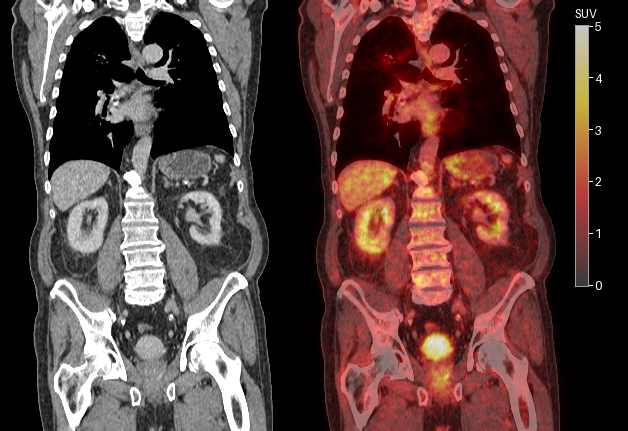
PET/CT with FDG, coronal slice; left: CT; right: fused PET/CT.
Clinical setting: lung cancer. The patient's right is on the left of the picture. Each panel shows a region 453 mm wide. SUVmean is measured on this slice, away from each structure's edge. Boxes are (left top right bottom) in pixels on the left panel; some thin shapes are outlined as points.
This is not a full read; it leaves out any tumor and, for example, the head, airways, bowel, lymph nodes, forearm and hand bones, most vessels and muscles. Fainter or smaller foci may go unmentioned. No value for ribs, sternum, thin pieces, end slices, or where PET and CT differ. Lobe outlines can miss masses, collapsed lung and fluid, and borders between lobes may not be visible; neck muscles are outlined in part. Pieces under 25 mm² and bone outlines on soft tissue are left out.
The plane lies in the middle of the trunk.
Outlined structures:
- Left adrenal gland: (163 176 172 188)
- Right adrenal gland: (107 180 111 186)
- Urinary bladder: (147 358 157 363)
- Left kidney: (181 191 221 244); SUVmean 2.3, similar to the liver
- Right kidney: (67 197 107 252); SUVmean 2.8, similar to the liver
- Liver: (51 161 109 211); SUVmean 2.6
- Left lower lobe: (151 88 233 158); SUVmean 0.4, well below the liver
- Right lower lobe: (48 79 131 177) and (116 69 131 80); SUVmean 0.4, well below the liver
- Left upper lobe: (144 13 217 102); SUVmean 0.5, well below the liver
- Right upper lobe: (62 17 129 85); SUVmean 0.7, well below the liver
- Spleen: (214 156 225 162)
- Stomach: (158 150 209 179); SUVmean 2.1, below the liver
- Left atrium: (123 96 145 117); SUVmean 2.2, below the liver
- Aorta: (132 135 151 175) and (142 45 162 61); SUVmean 1.7, below the liver
- Left iliac vein: (167 300 178 314)
- Portal and splenic vein: (203 178 206 185)
- Pulmonary artery: (151 67 169 80); SUVmean 1.8, below the liver
- Left gluteus medius: (232 290 252 346); SUVmean 0.9
- Right gluteus medius: (50 298 67 368); SUVmean 0.9
- Left gluteus minimus: (220 302 236 349); SUVmean 1.0
- Right gluteus minimus: (63 307 83 363); SUVmean 1.2
- Left iliopsoas: outline 162,221 174,232 192,260 195,279 194,289 196,292 199,292 212,277 223,277 222,286 211,300 211,303 194,314 188,312 184,296 169,276 167,259 165,258 165,240 160,235 160,223; SUVmean 1.2
- Right psoas: (97 217 120 289); SUVmean 1.2
- Right iliopsoas: (74 283 106 310); SUVmean 1.0
- Left ilium and acetabulum: outline 231,272 241,274 246,281 246,286 234,291 223,305 221,316 215,328 217,342 215,344 203,342 195,348 188,349 185,359 187,364 192,365 192,368 186,366 181,370 179,364 181,363 181,350 187,329 187,320 191,315 199,313 212,303 222,288 224,279; SUVmean 1.1
- Left inferior pubic (ischiopubic) ramus and ischium: (167 382 174 400); SUVmean 1.4
- Right ilium and acetabulum: outline 59,279 65,279 72,285 79,301 86,305 90,311 98,313 105,309 111,322 109,333 115,348 119,352 124,367 125,379 108,378 107,375 112,366 112,360 110,359 109,361 100,353 87,353 85,351 85,334 81,320 71,308 71,305 64,301 58,293 55,293 54,297 51,295 52,287; SUVmean 1.2
- Right inferior pubic (ischiopubic) ramus and ischium: (130 388 139 406); SUVmean 1.5
- Sacrum: (125 289 164 304); SUVmean 1.6
- Left clavicle: (177 0 184 3)
- Right clavicle: (83 0 92 10); SUVmean 1.1
- Left femur: (190 341 248 430); SUVmean 0.8
- Right femur: (54 350 110 430); SUVmean 0.8
- Left humerus: (209 0 233 8); SUVmean 0.6
- Right humerus: (37 0 62 10); SUVmean 0.6
- Right scapula: outline 62,2 67,12 56,28 51,41 42,86 44,100 41,100 40,88 48,36 48,22 45,18 45,11 55,11 and (72 0 82 12); SUVmean 1.2
- Vertebrae (parts of 10 levels): (122 0 126 1) and (107 0 127 10) and (129 0 159 16) and (125 17 145 35) and (131 36 140 40) and (124 171 137 177) and (125 178 147 198) and (122 202 157 220) and (120 227 161 248) and (123 245 164 269) and (124 270 164 288); SUVmean 2.3
- Right ribs: (116 17 122 21) and (80 21 90 29) and (66 36 72 44) and (59 54 65 61) and (55 69 61 78) and (52 88 58 98) and (50 107 56 119) and (46 127 51 140) and (45 152 49 166) and (45 182 49 192) and (50 210 54 216)
- Left ribs: (157 0 171 10) and (146 15 148 20) and (190 21 199 25) and (204 34 211 40) and (209 47 215 55) and (213 64 219 72) and (218 81 223 91) and (223 103 229 115) and (229 126 235 136) and (234 154 239 166) and (238 182 241 190)
On PET there is increased uptake at (207 204 209 207), in or next to the left kidney (peak SUV 4.2 in this picture). On PET there is increased uptake at (77 212 81 220) and (95 208 98 218), in or next to the right kidney (brightest of these: peak above SUV 5, the top of the scale).
There is increased uptake at (138 335 159 357) (peak above SUV 5, the top of the scale).